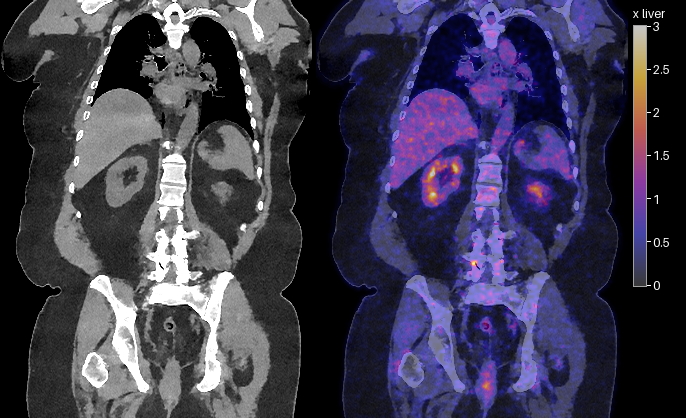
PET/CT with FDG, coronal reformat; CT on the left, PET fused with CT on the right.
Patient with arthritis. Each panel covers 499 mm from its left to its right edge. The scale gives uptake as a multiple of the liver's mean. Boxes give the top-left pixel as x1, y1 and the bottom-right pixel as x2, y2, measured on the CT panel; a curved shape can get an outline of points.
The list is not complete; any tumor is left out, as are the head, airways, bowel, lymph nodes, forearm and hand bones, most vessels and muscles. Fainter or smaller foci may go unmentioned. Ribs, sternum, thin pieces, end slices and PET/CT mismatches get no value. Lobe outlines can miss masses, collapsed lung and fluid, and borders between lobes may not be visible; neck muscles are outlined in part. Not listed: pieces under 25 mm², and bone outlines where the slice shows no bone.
The plane lies in the middle of the trunk.
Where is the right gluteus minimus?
Outline 107,305 111,313 114,314 114,332 112,333 109,347 103,351 96,352 96,349 106,339 108,330 110,329 110,313 108,312.
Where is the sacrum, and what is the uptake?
At x1=145 y1=284 x2=207 y2=316; mean uptake 0.6 times the liver's.
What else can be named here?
Right lower lobe: x1=93 y1=71 x2=151 y2=100 and x1=161 y1=115 x2=163 y2=122; mean uptake 0.3 times the liver's
Right middle lobe: outline 121,66 124,68 139,68 139,74 146,79 140,80 120,70 105,70 102,72 105,68 120,68
Liver: x1=75 y1=88 x2=160 y2=188; here 1.0 times the whole liver's mean
Right gluteus maximus: x1=86 y1=409 x2=89 y2=414
Right iliopsoas: x1=112 y1=280 x2=132 y2=304; mean uptake 0.3 times the liver's
Left atrium: x1=157 y1=81 x2=182 y2=99
Right ribs: x1=153 y1=11 x2=161 y2=19 and x1=110 y1=25 x2=120 y2=34 and x1=104 y1=46 x2=109 y2=54 and x1=96 y1=65 x2=102 y2=73 and x1=91 y1=81 x2=96 y2=88 and x1=86 y1=96 x2=92 y2=103 and x1=83 y1=111 x2=88 y2=119 and x1=76 y1=130 x2=81 y2=139 and x1=74 y1=156 x2=78 y2=165 and x1=69 y1=183 x2=73 y2=192 and x1=76 y1=212 x2=79 y2=217
Spleen: x1=198 y1=124 x2=254 y2=178; mean uptake 0.8 times the liver's
Left kidney: x1=212 y1=180 x2=230 y2=200; mean uptake 1.8 times the liver's
Left ilium and ischium: outline 222,272 231,273 232,277 226,283 221,294 219,319 214,329 217,345 214,356 219,362 220,374 216,386 200,391 196,388 196,385 205,374 206,347 211,329 210,323 203,317 213,285 216,283 218,275; mean uptake 0.6 times the liver's
Right deep back muscles: x1=157 y1=0 x2=168 y2=5
Right scapula: x1=81 y1=0 x2=108 y2=13; mean uptake 0.5 times the liver's
Left ribs: x1=196 y1=9 x2=218 y2=15 and x1=185 y1=25 x2=187 y2=32 and x1=229 y1=31 x2=234 y2=38 and x1=236 y1=50 x2=242 y2=59 and x1=240 y1=69 x2=245 y2=77 and x1=244 y1=85 x2=249 y2=94 and x1=246 y1=100 x2=251 y2=112 and x1=250 y1=119 x2=254 y2=128 and x1=253 y1=140 x2=258 y2=152 and x1=257 y1=168 x2=260 y2=178 and x1=258 y1=201 x2=262 y2=209 and x1=240 y1=224 x2=245 y2=231
Left gluteus medius: x1=222 y1=280 x2=246 y2=354; mean uptake 0.4 times the liver's
Right ilium, acetabulum and ischium: outline 98,274 106,275 115,296 127,307 132,308 134,312 132,334 134,335 135,356 137,357 139,374 148,384 145,391 138,389 133,375 126,364 121,361 112,343 116,326 116,315 112,304 102,292 91,287 90,284 91,280; mean uptake 0.5 times the liver's
Vertebrae (parts of 11 levels): x1=152 y1=0 x2=158 y2=7 and x1=165 y1=1 x2=182 y2=12 and x1=179 y1=8 x2=195 y2=20 and outline 164,13 170,13 168,17 171,23 174,25 181,23 183,24 183,27 181,25 178,25 177,27 170,27 166,29 166,18 and x1=166 y1=30 x2=182 y2=44 and x1=172 y1=45 x2=179 y2=48 and x1=164 y1=154 x2=184 y2=160 and x1=161 y1=163 x2=185 y2=183 and x1=158 y1=184 x2=184 y2=204 and x1=159 y1=206 x2=167 y2=218 and x1=178 y1=209 x2=182 y2=221 and outline 178,225 181,225 185,232 188,233 194,229 198,232 193,237 181,237 181,251 179,254 177,254 174,244 171,242 171,238 177,232 and x1=155 y1=228 x2=167 y2=253 and outline 183,240 186,242 184,245 186,256 181,258 183,261 179,269 170,258 164,267 161,266 158,258 147,257 147,252 155,252 158,244 160,244 161,255 177,255 179,257 182,252 and x1=175 y1=259 x2=201 y2=278 and x1=147 y1=260 x2=167 y2=279; mean uptake 0.9 times the liver's
Right femur: x1=81 y1=353 x2=106 y2=386; mean uptake 0.3 times the liver's
Right kidney: x1=105 y1=154 x2=146 y2=205; mean uptake 1.5 times the liver's
Left scapula: outline 250,0 256,0 254,1 252,17 262,30 263,37 260,40 257,40 253,33 249,16 236,8 242,8; mean uptake 0.4 times the liver's
Right gluteus medius: x1=76 y1=289 x2=107 y2=357; mean uptake 0.5 times the liver's
Left psoas: x1=186 y1=199 x2=194 y2=219
Left deep back muscles: x1=195 y1=247 x2=203 y2=261 and x1=179 y1=0 x2=192 y2=8
Left upper lobe: x1=190 y1=16 x2=238 y2=74; mean uptake 0.2 times the liver's
Right psoas: x1=141 y1=201 x2=156 y2=247; mean uptake 0.2 times the liver's
Left lower lobe: x1=198 y1=70 x2=252 y2=135; mean uptake 0.3 times the liver's
Left gluteus maximus: x1=232 y1=325 x2=266 y2=417; mean uptake 0.3 times the liver's
Aorta: x1=175 y1=101 x2=198 y2=147 and x1=182 y1=41 x2=199 y2=67; mean uptake 0.9 times the liver's
Pulmonary artery: x1=145 y1=66 x2=156 y2=74 and x1=206 y1=65 x2=213 y2=74
Right upper lobe: x1=103 y1=14 x2=165 y2=68; mean uptake 0.3 times the liver's
Right adrenal gland: x1=146 y1=141 x2=150 y2=144
Stomach: x1=199 y1=141 x2=205 y2=145
On PET there is increased uptake at x1=216 y1=188 x2=221 y2=189, in or next to the left kidney (peak uptake 2.2 times the liver's mean). Increased uptake in or close to the right kidney lies at x1=111 y1=166 x2=118 y2=180, x1=112 y1=191 x2=120 y2=199 and x1=135 y1=164 x2=141 y2=172; highest among them: peak above 3 times the liver's mean, the top of the scale.